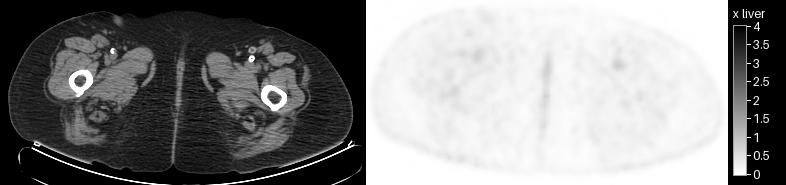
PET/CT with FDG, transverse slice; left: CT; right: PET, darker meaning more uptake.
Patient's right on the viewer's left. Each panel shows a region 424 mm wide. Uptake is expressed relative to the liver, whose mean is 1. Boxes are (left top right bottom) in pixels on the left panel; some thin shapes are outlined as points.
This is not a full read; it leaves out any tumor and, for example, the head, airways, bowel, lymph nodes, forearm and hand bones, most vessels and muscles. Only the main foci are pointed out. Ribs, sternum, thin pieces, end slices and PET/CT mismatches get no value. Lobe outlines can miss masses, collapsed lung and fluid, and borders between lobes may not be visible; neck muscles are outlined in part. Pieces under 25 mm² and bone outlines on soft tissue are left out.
Upper thighs.
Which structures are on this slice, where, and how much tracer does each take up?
[{"structure": "left gluteus maximus", "location": "(240 121 288 154)", "uptake": "mean uptake 0.2 times the liver's"}, {"structure": "right gluteus maximus", "location": "(67 111 100 142)", "uptake": "mean uptake 0.3 times the liver's"}, {"structure": "left femur", "location": "(261 85 286 110)", "uptake": "mean uptake 0.3 times the liver's"}, {"structure": "right femur", "location": "(69 69 92 94)", "uptake": "mean uptake 0.4 times the liver's"}]